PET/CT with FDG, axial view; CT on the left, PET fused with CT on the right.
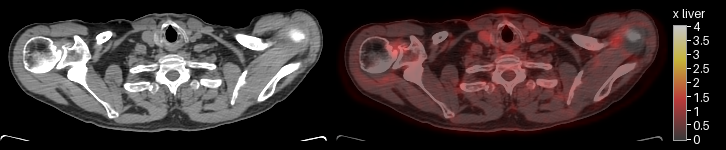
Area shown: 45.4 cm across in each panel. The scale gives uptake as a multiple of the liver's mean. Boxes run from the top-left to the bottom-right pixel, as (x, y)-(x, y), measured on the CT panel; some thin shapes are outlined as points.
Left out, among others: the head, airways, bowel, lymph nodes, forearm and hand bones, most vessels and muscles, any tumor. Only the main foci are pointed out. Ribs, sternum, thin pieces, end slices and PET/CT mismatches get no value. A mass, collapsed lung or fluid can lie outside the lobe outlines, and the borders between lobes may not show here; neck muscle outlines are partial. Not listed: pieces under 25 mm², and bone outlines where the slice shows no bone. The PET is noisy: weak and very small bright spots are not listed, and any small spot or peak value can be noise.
Lower neck and top of the chest.
| Structure | Location | Uptake |
|---|---|---|
| right thyroid lobe | (154, 33)-(161, 46) | - |
| left deep back muscles | (178, 84)-(198, 107) | mean uptake 0.5 times the liver's |
| right deep back muscles | (149, 86)-(169, 107) | mean uptake 0.5 times the liver's |
| left clavicle | (235, 34)-(276, 49) | mean uptake 0.6 times the liver's |
| right clavicle | (96, 31)-(111, 44) | - |
| left humerus | (287, 28)-(305, 45) | - |
| right humerus | (24, 37)-(61, 73) | mean uptake 0.3 times the liver's |
| left scapula | outline (297, 62) (299, 62) (298, 67) (281, 77) (269, 96) (258, 100) (260, 93) (283, 66) and (231, 73)-(245, 101) | mean uptake 0.4 times the liver's |
| right scapula | outline (75, 35) (85, 43) (88, 49) (89, 55) (84, 64) (87, 69) (86, 83) (99, 99) (116, 112) (117, 114) (113, 117) (108, 115) (104, 106) (80, 83) (69, 79) (65, 68) (56, 67) (62, 56) (62, 47) (65, 45) (71, 47) (75, 42) | mean uptake 0.6 times the liver's |
| vertebrae (parts of three levels) | (159, 54)-(182, 63) and (155, 64)-(190, 94) and (191, 80)-(199, 88) and (149, 83)-(157, 92) | mean uptake 0.7 times the liver's |
| right ribs | (131, 65)-(156, 73) and (125, 82)-(150, 91) | - |
| left ribs | (189, 63)-(215, 69) and (200, 79)-(221, 87) | - |